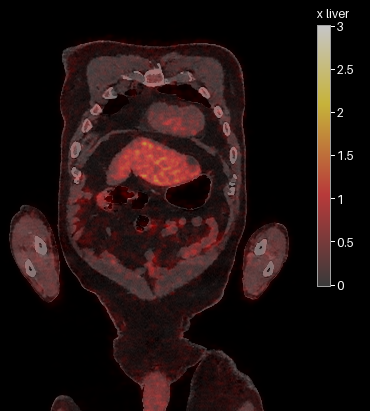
[18F]FDG PET/CT, coronal slice; fused image.
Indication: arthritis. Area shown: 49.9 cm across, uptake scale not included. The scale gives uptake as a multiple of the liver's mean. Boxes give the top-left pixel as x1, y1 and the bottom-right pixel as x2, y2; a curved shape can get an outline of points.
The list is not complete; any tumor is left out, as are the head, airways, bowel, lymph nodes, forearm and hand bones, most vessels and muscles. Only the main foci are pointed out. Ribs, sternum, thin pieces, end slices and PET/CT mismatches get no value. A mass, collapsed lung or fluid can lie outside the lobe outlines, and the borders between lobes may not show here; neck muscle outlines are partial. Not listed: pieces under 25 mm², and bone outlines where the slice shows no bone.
The plane lies in the front part of the trunk.
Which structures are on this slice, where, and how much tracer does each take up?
Liver, x1=105 y1=136 x2=200 y2=184, mean uptake on this slice 1.0 times the whole liver's mean. The middle lobe of the right lung is at x1=103 y1=95 x2=126 y2=113. The upper lobe of the left lung is at x1=159 y1=84 x2=209 y2=105. Upper lobe of the right lung: x1=124 y1=89 x2=134 y2=94. The stomach with its contents is at x1=165 y1=172 x2=211 y2=208, about 0.1 x liver. The heart muscle is at x1=185 y1=107 x2=203 y2=130. Right ventricle, x1=148 y1=104 x2=195 y2=135, about 0.5 x liver. Sternum: x1=143 y1=65 x2=164 y2=86. Right ribs at x1=103 y1=87 x2=112 y2=98 and x1=91 y1=104 x2=101 y2=114 and x1=82 y1=119 x2=91 y2=131 and x1=70 y1=142 x2=79 y2=156. Left ribs: x1=197 y1=87 x2=208 y2=98 and x1=214 y1=106 x2=221 y2=116 and x1=223 y1=122 x2=229 y2=135 and x1=230 y1=147 x2=235 y2=163.